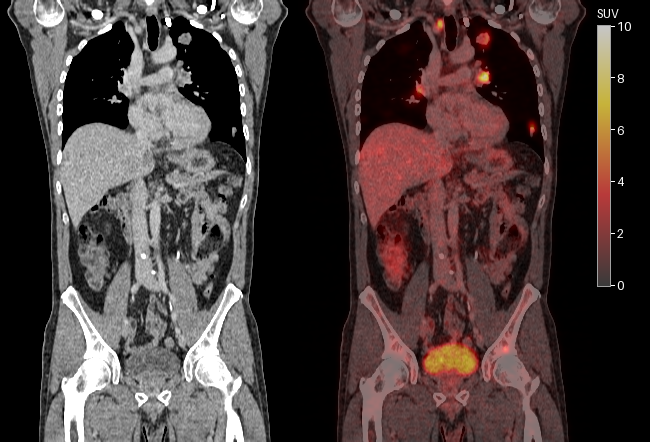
FDG PET/CT, coronal reformat; CT on the left, PET fused with CT on the right.
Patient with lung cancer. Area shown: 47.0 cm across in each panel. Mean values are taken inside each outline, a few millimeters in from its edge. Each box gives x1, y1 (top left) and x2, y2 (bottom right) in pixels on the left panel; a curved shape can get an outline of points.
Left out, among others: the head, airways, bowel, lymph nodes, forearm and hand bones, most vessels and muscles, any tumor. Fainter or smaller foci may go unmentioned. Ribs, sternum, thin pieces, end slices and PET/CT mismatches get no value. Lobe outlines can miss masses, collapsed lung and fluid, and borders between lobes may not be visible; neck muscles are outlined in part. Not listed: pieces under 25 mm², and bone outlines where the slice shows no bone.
The plane lies in the middle of the trunk.
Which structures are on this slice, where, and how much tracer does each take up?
The urinary bladder is at x1=125 y1=348 x2=178 y2=377, peak SUV 6.9 in this picture. The liver is at x1=61 y1=124 x2=160 y2=227, SUVmean 2.3. Left lower lobe, x1=211 y1=112 x2=245 y2=160, SUVmean 0.2. Right lower lobe, x1=62 y1=107 x2=127 y2=141, SUVmean 0.4. Right middle lobe, x1=62 y1=90 x2=127 y2=115, SUVmean 0.4. Left upper lobe, x1=170 y1=17 x2=239 y2=121, SUVmean 0.4. Right upper lobe x1=63 y1=22 x2=132 y2=96: SUVmean 0.4. Pancreas, x1=171 y1=174 x2=212 y2=188, SUVmean 1.5. Stomach x1=168 y1=148 x2=214 y2=175: SUVmean 1.7. The myocardium is at outline 181,101 190,101 198,105 209,116 209,132 206,138 198,143 177,143 168,138 166,134 168,127 177,137 190,139 195,137 203,126 200,114 195,109 180,106, SUVmean 1.4. The left atrium is at x1=142 y1=92 x2=178 y2=124, SUVmean 1.7. Right atrium x1=128 y1=103 x2=160 y2=139: SUVmean 1.4. Left ventricle x1=168 y1=105 x2=202 y2=138: SUVmean 1.8. Aorta, x1=149 y1=200 x2=160 y2=246 and x1=152 y1=47 x2=176 y2=63, SUVmean 1.4. The left iliac artery is at outline 158,262 162,262 163,276 166,287 171,294 173,306 168,294 161,289 160,283 158,282 and x1=171 y1=309 x2=179 y2=332. Right iliac artery at x1=130 y1=281 x2=140 y2=293 and x1=124 y1=317 x2=127 y2=323. Left iliac vein: x1=144 y1=273 x2=159 y2=291. Left external iliac vein: x1=177 y1=333 x2=185 y2=345. Right common iliac vein: x1=135 y1=268 x2=143 y2=280. Right iliac vein: x1=121 y1=324 x2=129 y2=336. The inferior vena cava is at x1=130 y1=174 x2=150 y2=265 and x1=134 y1=131 x2=151 y2=147, SUVmean 1.4. The portal and splenic vein is at x1=172 y1=182 x2=181 y2=186. The pulmonary artery is at x1=139 y1=67 x2=173 y2=85, SUVmean 1.7. The left gluteus medius is at x1=229 y1=302 x2=249 y2=362, SUVmean 0.7. Right gluteus medius, x1=50 y1=305 x2=73 y2=377, SUVmean 0.7. Left gluteus minimus, x1=220 y1=313 x2=237 y2=366, SUVmean 0.7. The right gluteus minimus is at x1=70 y1=315 x2=84 y2=364, SUVmean 0.8. The left iliopsoas is at x1=169 y1=260 x2=223 y2=344 and x1=217 y1=397 x2=221 y2=404, SUVmean 0.8. Right iliopsoas, x1=81 y1=264 x2=129 y2=345 and x1=87 y1=403 x2=92 y2=409, SUVmean 0.8. Left ilium and acetabulum outline 228,283 231,283 239,290 241,297 238,297 228,307 225,316 221,320 215,345 218,352 216,357 204,357 197,364 195,362 190,369 192,377 188,381 184,375 184,360 189,348 200,338 211,318 216,314: SUVmean 1.6. The left pubic bone is at x1=158 y1=390 x2=170 y2=405, SUVmean 1.3. Right ilium and acetabulum outline 67,287 72,287 75,290 80,306 94,329 105,344 115,352 120,373 117,383 112,381 110,368 107,368 102,362 97,362 96,360 91,360 90,362 83,357 87,345 83,326 74,311 67,306 66,302 62,301 61,297 62,292: SUVmean 1.4. Right pubic bone, x1=135 y1=391 x2=146 y2=405, SUVmean 1.3. Left clavicle: x1=197 y1=6 x2=203 y2=12. The right clavicle is at x1=92 y1=9 x2=101 y2=18. Left femur, outline 204,356 218,356 223,361 231,379 234,380 238,376 240,378 239,387 231,395 230,402 239,420 242,441 226,441 227,414 224,407 224,393 217,387 202,385 194,374 197,361, SUVmean 0.8. Right femur, x1=61 y1=360 x2=110 y2=441, SUVmean 0.8. Left humerus x1=231 y1=0 x2=261 y2=23: SUVmean 0.5. Right humerus, x1=34 y1=0 x2=63 y2=25, SUVmean 0.7. Vertebrae (parts of two levels): x1=145 y1=0 x2=153 y2=3 and x1=141 y1=255 x2=144 y2=257. Right ribs at x1=97 y1=24 x2=111 y2=35 and x1=78 y1=39 x2=86 y2=50 and x1=67 y1=56 x2=71 y2=65 and x1=60 y1=71 x2=66 y2=81 and x1=57 y1=90 x2=61 y2=100 and x1=57 y1=105 x2=61 y2=115 and x1=58 y1=122 x2=61 y2=134 and x1=57 y1=152 x2=60 y2=164 and x1=56 y1=182 x2=60 y2=192 and x1=62 y1=214 x2=67 y2=222. Left ribs at x1=189 y1=21 x2=202 y2=27 and x1=212 y1=32 x2=221 y2=40 and x1=229 y1=49 x2=235 y2=59 and x1=235 y1=66 x2=240 y2=76 and x1=238 y1=84 x2=243 y2=95 and x1=240 y1=103 x2=244 y2=115 and x1=243 y1=125 x2=247 y2=139 and x1=246 y1=157 x2=250 y2=173 and x1=240 y1=195 x2=246 y2=207.
There is a focus of increased uptake in the chest, left of the midline, next to the left upper lobe (peak SUV 8.9 in this picture), at x1=178 y1=69 x2=191 y2=83. A focus of increased uptake lies in the lower neck or upper chest, near the midline, at x1=137 y1=19 x2=144 y2=29; peak SUV 7.0 in this picture. There is a focus of increased uptake in the left lung field, in or next to the left lower lobe (peak SUV 5.0 in this picture), at x1=231 y1=122 x2=236 y2=130. Focal uptake in the chest, right of the midline, at x1=117 y1=86 x2=125 y2=96: peak SUV 4.8 in this picture. A focus of increased uptake lies in the left lung field, in or next to the left upper lobe, at x1=181 y1=32 x2=191 y2=46; peak SUV 4.4 in this picture.